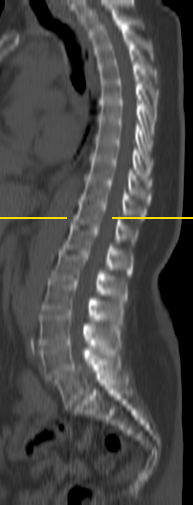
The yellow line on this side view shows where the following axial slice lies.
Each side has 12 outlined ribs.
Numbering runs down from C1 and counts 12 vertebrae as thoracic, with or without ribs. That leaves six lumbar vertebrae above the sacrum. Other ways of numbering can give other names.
The line crosses the T12 vertebral body.
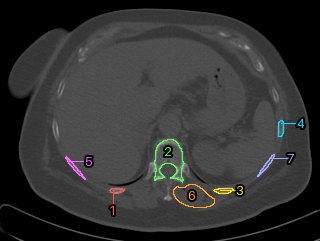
CT, axial slice, bone window.
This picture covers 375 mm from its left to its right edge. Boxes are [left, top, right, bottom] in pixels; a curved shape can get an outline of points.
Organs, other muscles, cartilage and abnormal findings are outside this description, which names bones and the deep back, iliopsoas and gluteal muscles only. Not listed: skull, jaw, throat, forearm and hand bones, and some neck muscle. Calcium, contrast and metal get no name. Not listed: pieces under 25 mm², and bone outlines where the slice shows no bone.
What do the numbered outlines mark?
1: right rib 11
2: T12
3: left rib 11
4: left rib 9
5: right rib 10
6: left paraspinal muscles
7: left rib 10
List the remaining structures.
Part of T11: [164, 188, 170, 200]
Left rib 8: [273, 89, 278, 102]
Left rib 12: [184, 167, 189, 175]
Right rib 8: [57, 79, 64, 98]
Right rib 9: [52, 120, 58, 139]
Right rib 12: [145, 166, 153, 178]
Right paraspinal muscles: [119, 184, 163, 206]